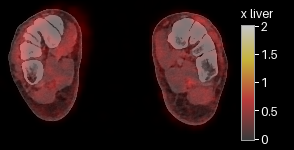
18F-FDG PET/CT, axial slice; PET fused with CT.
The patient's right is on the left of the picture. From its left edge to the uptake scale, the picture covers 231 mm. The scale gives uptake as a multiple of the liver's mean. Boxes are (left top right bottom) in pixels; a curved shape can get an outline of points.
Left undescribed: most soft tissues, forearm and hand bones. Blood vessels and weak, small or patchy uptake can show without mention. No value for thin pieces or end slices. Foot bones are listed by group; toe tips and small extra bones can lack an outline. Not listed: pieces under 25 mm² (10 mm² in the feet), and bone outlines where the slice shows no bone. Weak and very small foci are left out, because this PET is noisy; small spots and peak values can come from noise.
The slice passes through the ankles or feet.
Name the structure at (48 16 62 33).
Right metatarsal bones.
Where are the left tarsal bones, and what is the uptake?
At (168 17 217 81); mean uptake 0.1 times the liver's.
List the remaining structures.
Right tarsal bones: (20 17 61 84); mean uptake 0.2 times the liver's